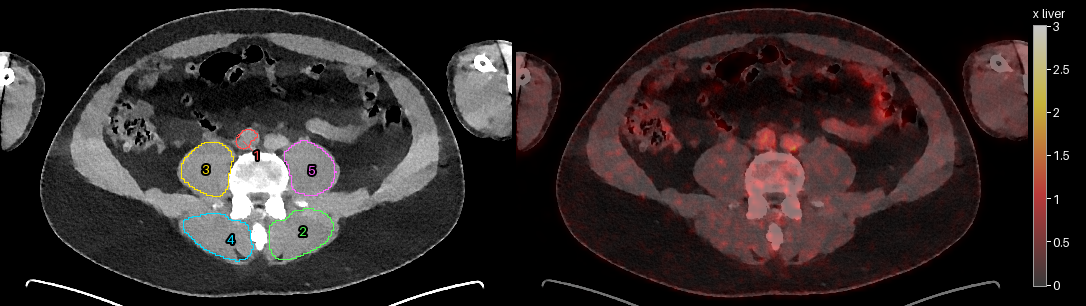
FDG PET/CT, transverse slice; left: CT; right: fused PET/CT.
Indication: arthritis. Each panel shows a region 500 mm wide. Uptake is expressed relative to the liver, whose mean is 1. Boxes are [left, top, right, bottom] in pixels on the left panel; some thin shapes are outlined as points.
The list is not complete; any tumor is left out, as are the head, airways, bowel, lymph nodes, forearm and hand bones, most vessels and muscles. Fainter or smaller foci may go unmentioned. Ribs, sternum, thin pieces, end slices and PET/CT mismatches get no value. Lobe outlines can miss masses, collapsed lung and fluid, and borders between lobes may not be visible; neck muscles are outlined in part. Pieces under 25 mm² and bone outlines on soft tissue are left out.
Abdomen.
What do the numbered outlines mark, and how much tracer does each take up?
1: inferior vena cava, mean uptake 0.9 times the liver's
2: left deep back muscles, mean uptake 0.3 times the liver's
3: right psoas, mean uptake 0.3 times the liver's
4: right deep back muscles, mean uptake 0.3 times the liver's
5: left psoas, mean uptake 0.2 times the liver's
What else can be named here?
Vertebrae (parts of two levels): [230, 153, 287, 218] and [295, 201, 307, 206] and [212, 202, 223, 207] and [239, 207, 249, 217] and [267, 207, 277, 215] and [250, 225, 266, 246]; mean uptake 0.6 times the liver's